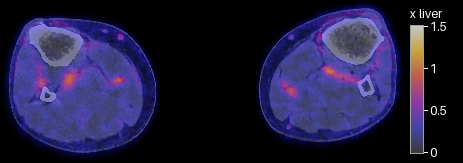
FDG PET/CT, axial view; PET fused with CT.
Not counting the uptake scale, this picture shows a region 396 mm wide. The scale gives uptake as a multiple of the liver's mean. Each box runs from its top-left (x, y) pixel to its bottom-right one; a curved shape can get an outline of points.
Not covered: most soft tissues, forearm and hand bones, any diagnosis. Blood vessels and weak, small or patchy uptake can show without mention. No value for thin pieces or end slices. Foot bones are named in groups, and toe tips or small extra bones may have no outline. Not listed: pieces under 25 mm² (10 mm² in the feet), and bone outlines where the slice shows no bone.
Lower legs.
[{"structure": "left fibula", "location": "(358, 76) to (373, 96)"}, {"structure": "right fibula", "location": "(40, 87) to (55, 102)"}, {"structure": "left tibia", "location": "(323, 17) to (383, 64)", "uptake": "about 0.1 x liver"}, {"structure": "right tibia", "location": "(28, 22) to (82, 66)", "uptake": "about 0.1 x liver"}]